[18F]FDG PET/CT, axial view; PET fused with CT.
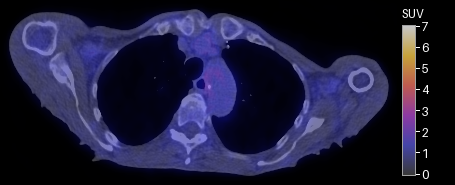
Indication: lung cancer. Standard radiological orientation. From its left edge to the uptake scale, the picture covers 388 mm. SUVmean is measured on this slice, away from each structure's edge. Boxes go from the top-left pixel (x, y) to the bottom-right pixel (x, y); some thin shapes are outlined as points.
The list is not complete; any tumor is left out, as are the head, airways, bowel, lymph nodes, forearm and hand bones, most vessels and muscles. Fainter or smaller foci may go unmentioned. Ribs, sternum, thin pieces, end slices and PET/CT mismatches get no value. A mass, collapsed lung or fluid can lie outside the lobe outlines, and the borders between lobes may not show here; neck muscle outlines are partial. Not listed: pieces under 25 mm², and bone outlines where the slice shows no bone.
The slice passes through the chest.
Left lower lobe (212, 116) to (277, 152): SUVmean 0.4. The left upper lobe is at (223, 39) to (304, 138), SUVmean 0.3. The right upper lobe is at (98, 35) to (191, 143), SUVmean 0.3. Aorta (209, 66) to (234, 114): SUVmean 1.4. Left deep back muscles (194, 144) to (219, 162): SUVmean 0.9. Right deep back muscles (158, 141) to (185, 160): SUVmean 0.9. The left clavicle is at (220, 17) to (242, 38), SUVmean 1.1. Right clavicle at (177, 15) to (195, 33). The left humerus is at (348, 68) to (373, 92), SUVmean 0.9. The right humerus is at (22, 21) to (57, 55), SUVmean 1.0. Left scapula: outline (312, 118) (322, 119) (321, 124) (302, 136) (280, 161) (271, 164) (258, 164) (259, 161) (273, 161) (278, 155) (282, 156) (286, 153) (294, 143) (293, 138) (299, 137) (303, 133). Right scapula, outline (56, 54) (60, 54) (71, 72) (82, 117) (95, 136) (111, 146) (110, 150) (101, 146) (90, 133) (73, 108) (76, 102) (72, 93) (54, 75) (50, 61), SUVmean 0.9. Sternum: (194, 16) to (219, 28). Vertebrae (parts of two levels), (183, 93) to (205, 108) and (177, 102) to (205, 128) and (172, 130) to (207, 152), SUVmean 1.3. Right ribs: (145, 24) to (164, 36) and (103, 50) to (116, 66) and (92, 84) to (96, 97) and (94, 109) to (100, 120) and (106, 132) to (117, 145). The left ribs are at (248, 35) to (271, 48) and (292, 64) to (304, 80) and (303, 101) to (308, 112) and (294, 115) to (301, 126) and (277, 135) to (287, 148) and (229, 155) to (244, 158).